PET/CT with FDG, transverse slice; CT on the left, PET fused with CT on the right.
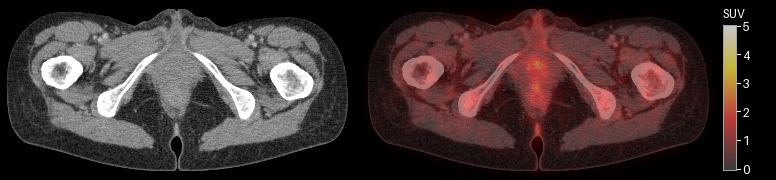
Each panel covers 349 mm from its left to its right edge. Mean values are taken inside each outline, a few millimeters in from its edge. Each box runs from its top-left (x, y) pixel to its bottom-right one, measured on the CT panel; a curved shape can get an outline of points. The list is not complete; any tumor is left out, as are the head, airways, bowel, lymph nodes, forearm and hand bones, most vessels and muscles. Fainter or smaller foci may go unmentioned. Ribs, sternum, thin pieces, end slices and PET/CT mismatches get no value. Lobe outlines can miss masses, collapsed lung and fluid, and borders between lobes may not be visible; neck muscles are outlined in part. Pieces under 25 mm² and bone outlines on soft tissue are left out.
Pelvic level.
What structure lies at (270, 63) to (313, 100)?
Left femur, mean SUV 1.2.
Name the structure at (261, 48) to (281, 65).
Left iliopsoas muscle, mean SUV 0.8.
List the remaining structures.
Left ischiopubic ramus and ischium: outline (192, 52) (211, 60) (227, 82) (251, 92) (254, 108) (247, 118) (239, 116) (232, 96); mean SUV 1.4
Left gluteus maximus: (204, 106) to (306, 150); mean SUV 0.5
Right gluteus maximus: (47, 100) to (151, 147); mean SUV 0.6
Right ischiopubic ramus and ischium: outline (152, 54) (157, 55) (123, 92) (114, 115) (101, 115) (98, 99) (102, 92) (121, 85) (136, 66); mean SUV 1.4
Right iliopsoas muscle: (73, 46) to (92, 61)
Right femur: (41, 56) to (82, 89); mean SUV 1.0